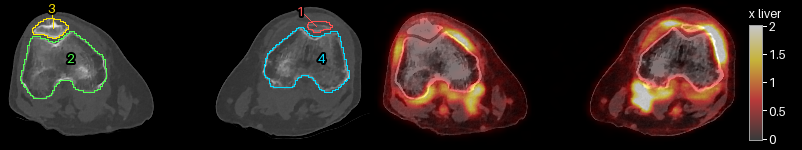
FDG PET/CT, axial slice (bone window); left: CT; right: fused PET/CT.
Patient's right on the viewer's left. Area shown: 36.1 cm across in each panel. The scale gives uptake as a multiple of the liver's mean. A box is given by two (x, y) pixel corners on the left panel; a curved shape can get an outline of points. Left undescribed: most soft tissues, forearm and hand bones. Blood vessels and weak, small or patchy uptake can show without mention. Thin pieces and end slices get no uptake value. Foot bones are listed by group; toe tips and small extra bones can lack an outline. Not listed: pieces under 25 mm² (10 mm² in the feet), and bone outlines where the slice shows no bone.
At or near the knees.
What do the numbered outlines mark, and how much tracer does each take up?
1: left kneecap
2: right femur, about 0.1 x liver away from the focus
3: right kneecap, about 0.2 x liver
4: left femur, about 0.1 x liver
A focus of increased uptake lies in the left knee region, next to the left femur, at (255, 78)-(302, 112); peak above the display maximum of 2 x liver. Increased uptake in the left knee region, next to the left femur covers (268, 18)-(353, 69) (peak above the display maximum of 2 x liver). A focus of increased uptake lies at the edge of the right femur, at (67, 26)-(101, 52); peak above the display maximum of 2 x liver. Increased uptake in the right knee region, next to the right femur covers (30, 82)-(111, 114) (up to 1.9 x liver). Focal uptake in the right knee region, next to the right femur, at (18, 35)-(30, 64): up to 1.5 x liver. There is a focus of increased uptake in the left knee region, next to the left femur (up to 1.2 x liver), at (313, 84)-(346, 100). Blood vessels and other physiologic uptake can look like this, as can disease.